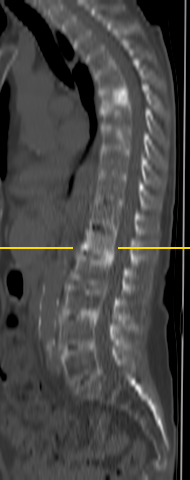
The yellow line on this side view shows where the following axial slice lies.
The slice is at L1.
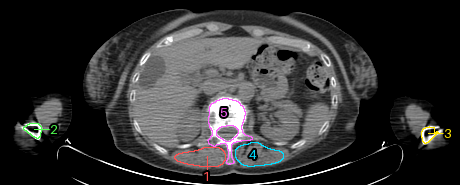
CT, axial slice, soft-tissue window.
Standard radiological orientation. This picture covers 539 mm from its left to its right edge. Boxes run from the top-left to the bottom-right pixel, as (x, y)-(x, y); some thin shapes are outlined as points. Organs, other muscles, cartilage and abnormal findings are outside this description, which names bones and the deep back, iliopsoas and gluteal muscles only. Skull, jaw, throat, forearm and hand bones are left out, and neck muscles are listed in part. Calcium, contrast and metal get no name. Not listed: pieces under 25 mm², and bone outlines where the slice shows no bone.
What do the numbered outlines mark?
1: right deep back muscles
2: right humerus
3: left humerus
4: left deep back muscles
5: L1 vertebra
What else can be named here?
Left 6th rib: (305, 45)-(313, 49)
Left 7th rib: (322, 55)-(329, 66)
Left 8th rib: (331, 78)-(335, 86)
Left 9th rib: (332, 96)-(336, 105)
Left 10th rib: (320, 122)-(328, 132)
Left 11th rib: (292, 141)-(304, 148)
Left 12th rib: (274, 142)-(283, 144)
Right 6th rib: (158, 37)-(170, 45)
Right 7th rib: (140, 54)-(148, 64)
Right 8th rib: (133, 73)-(138, 81)
Right 9th rib: (130, 90)-(134, 101)
Right 10th rib: (134, 121)-(140, 131)
Right 11th rib: (155, 145)-(165, 152)
Right 12th rib: (178, 145)-(189, 147)
Left psoas: (248, 120)-(251, 128)
Right psoas: (202, 126)-(206, 133)